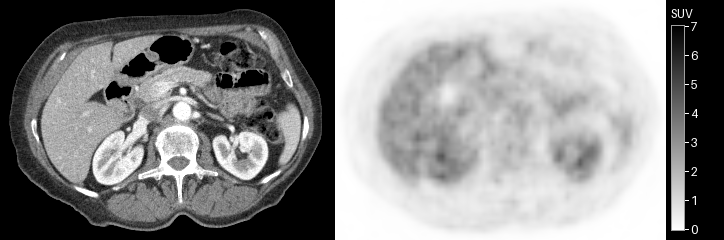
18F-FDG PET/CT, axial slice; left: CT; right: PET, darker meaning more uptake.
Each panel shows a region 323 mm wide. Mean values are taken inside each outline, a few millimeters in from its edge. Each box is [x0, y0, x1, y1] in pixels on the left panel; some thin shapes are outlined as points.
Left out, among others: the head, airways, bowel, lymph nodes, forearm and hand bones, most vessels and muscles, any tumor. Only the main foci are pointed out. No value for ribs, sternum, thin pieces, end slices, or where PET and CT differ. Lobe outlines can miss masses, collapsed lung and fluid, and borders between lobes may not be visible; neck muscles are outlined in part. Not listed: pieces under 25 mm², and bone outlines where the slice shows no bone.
Abdomen.
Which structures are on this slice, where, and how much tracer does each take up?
On this slice:
Left adrenal gland: [208, 113, 221, 119]
Left kidney: [213, 131, 267, 179]; SUVmean about 2.9, similar to the liver
Right kidney: [93, 131, 143, 184]; SUVmean about 3.2, above the liver
Liver: [41, 36, 157, 183]; SUVmean about 2.7
Pancreas: [136, 65, 209, 101]; SUVmean about 1.9, below the liver
Spleen: [279, 105, 300, 163]; SUVmean about 2.0, below the liver
Stomach: [116, 34, 193, 79]; SUVmean about 1.4, below the liver
Aorta: [173, 102, 190, 119]; SUVmean about 2.4, similar to the liver
Inferior vena cava: [139, 102, 161, 121]; SUVmean about 1.8, below the liver
Portal and splenic vein: [156, 80, 173, 93]
Left deep back muscles: [185, 177, 254, 213]; SUVmean about 0.7
Right deep back muscles: [111, 180, 175, 218]; SUVmean about 0.7
Left psoas: [201, 137, 212, 164]
Right psoas: [147, 144, 155, 164]
Vertebra: outline 173,127 189,128 195,133 198,140 193,157 195,163 202,170 217,173 204,173 201,178 195,172 185,173 181,177 181,201 178,182 172,173 162,173 160,178 139,176 155,170 162,163 161,154 154,144 162,131; SUVmean about 1.8
Right ribs: [31, 119, 38, 139] and [74, 187, 97, 196]
Left ribs: [282, 72, 292, 86] and [304, 116, 307, 136] and [262, 171, 280, 181]